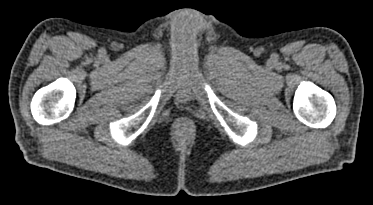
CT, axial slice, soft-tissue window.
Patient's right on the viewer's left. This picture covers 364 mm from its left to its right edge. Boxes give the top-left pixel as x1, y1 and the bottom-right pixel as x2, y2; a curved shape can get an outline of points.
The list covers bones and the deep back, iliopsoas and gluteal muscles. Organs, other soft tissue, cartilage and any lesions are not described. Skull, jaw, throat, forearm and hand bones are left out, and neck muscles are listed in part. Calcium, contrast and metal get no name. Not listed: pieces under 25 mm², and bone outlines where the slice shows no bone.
Pelvis.
| Structure | Location |
|---|---|
| left inferior pubic (ischiopubic) ramus and ischium | outline 205,84 231,112 255,122 252,140 241,144 228,135 214,114 |
| right inferior pubic (ischiopubic) ramus and ischium | outline 156,90 160,90 160,97 146,126 127,144 114,140 111,122 138,112 |
| left femur | x1=293 y1=81 x2=336 y2=128 |
| right femur | x1=30 y1=78 x2=75 y2=124 |
| left gluteus maximus | x1=211 y1=135 x2=332 y2=181 |
| right gluteus maximus | x1=36 y1=128 x2=152 y2=178 |
| left iliopsoas | x1=288 y1=75 x2=300 y2=84 |
| right iliopsoas | x1=70 y1=70 x2=81 y2=81 |